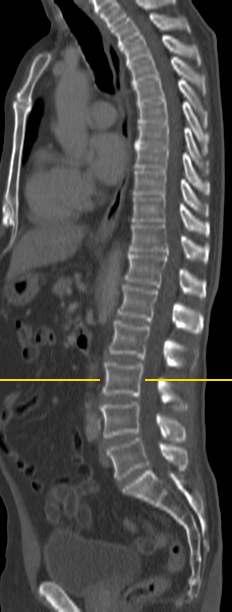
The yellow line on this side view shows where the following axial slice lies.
The slice is at L3.
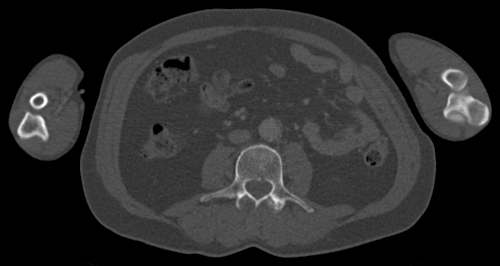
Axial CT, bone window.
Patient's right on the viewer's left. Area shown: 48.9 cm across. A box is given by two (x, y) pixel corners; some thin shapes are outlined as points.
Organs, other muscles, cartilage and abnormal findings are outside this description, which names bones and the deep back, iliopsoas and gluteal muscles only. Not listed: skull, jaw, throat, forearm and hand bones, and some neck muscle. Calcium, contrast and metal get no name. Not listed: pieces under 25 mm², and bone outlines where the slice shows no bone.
Anatomy:
- L3 vertebra: outline (254, 145) (267, 145) (279, 154) (283, 187) (308, 207) (313, 208) (311, 212) (291, 200) (286, 200) (282, 207) (275, 209) (274, 201) (270, 197) (261, 200) (257, 206) (247, 195) (243, 195) (237, 201) (239, 206) (237, 206) (236, 195) (234, 197) (215, 195) (208, 200) (201, 200) (206, 194) (216, 193) (232, 184) (235, 180) (235, 164) (238, 156) (241, 151)
- Left humerus: (446, 112)-(466, 123)
- Left deep back muscles: (260, 207)-(328, 244)
- Right deep back muscles: (183, 201)-(250, 244)
- Left psoas: (284, 144)-(310, 193)
- Right psoas: (203, 147)-(230, 186)